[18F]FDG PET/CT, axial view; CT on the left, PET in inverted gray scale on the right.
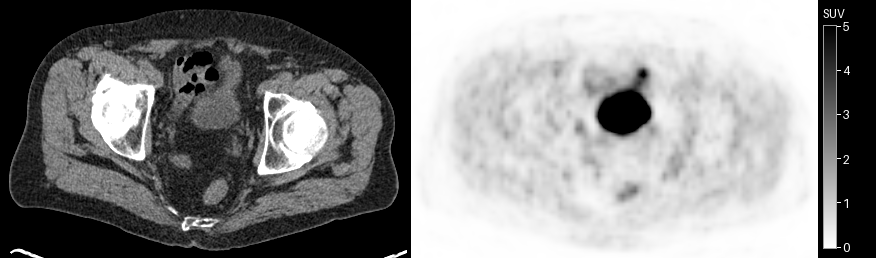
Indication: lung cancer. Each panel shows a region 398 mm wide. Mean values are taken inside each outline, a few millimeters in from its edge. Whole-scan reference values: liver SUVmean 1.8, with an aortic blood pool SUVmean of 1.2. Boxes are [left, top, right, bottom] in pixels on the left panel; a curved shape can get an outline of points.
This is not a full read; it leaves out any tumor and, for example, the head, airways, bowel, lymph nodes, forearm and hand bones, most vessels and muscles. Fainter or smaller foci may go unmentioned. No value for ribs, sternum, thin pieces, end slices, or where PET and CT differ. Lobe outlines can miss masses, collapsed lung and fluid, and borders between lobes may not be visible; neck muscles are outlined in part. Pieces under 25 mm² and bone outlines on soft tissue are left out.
Pelvis.
| Structure | Location | Uptake |
|---|---|---|
| bladder | [193, 61, 240, 128] | peak above the display maximum of SUV 5 |
| left external iliac or femoral artery | [277, 73, 291, 84] | - |
| right external iliac or femoral artery | [138, 60, 151, 73] | - |
| left external iliac or femoral vein | [258, 79, 277, 95] | - |
| right external iliac vein | [149, 68, 162, 85] | - |
| left gluteus maximus | [228, 171, 367, 227] | mean SUV 0.8 |
| right gluteus maximus | outline 49,148 67,159 111,171 137,183 167,210 170,218 167,222 157,222 106,199 64,189 47,175 | mean SUV 0.8 |
| left gluteus medius | [334, 113, 376, 175] | mean SUV 0.9 |
| right gluteus medius | [41, 76, 76, 152] | mean SUV 0.9 |
| left gluteus minimus | outline 346,100 353,103 347,138 330,161 321,162 321,156 337,133 341,106 | mean SUV 0.9 |
| right gluteus minimus | outline 75,76 82,83 83,104 103,145 92,144 81,133 77,117 72,112 69,88 | mean SUV 1.1 |
| left iliopsoas muscle | [284, 74, 331, 98] | mean SUV 0.9 |
| right iliopsoas muscle | [91, 51, 145, 82] | mean SUV 0.9 |
| left iliac bone and acetabulum | [257, 91, 314, 175] | mean SUV 1.0 |
| right iliac bone and acetabulum | [92, 74, 154, 159] | mean SUV 0.8 |
| sacrum | [181, 217, 216, 230] | - |
| left femur | [282, 110, 328, 154] | mean SUV 0.6 |
Increased uptake in or close to the bladder lies at [186, 88, 239, 134] and [228, 70, 234, 78]; brightest of these: peak above the display maximum of SUV 5.